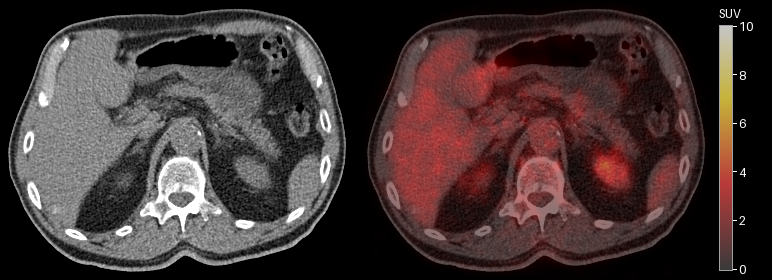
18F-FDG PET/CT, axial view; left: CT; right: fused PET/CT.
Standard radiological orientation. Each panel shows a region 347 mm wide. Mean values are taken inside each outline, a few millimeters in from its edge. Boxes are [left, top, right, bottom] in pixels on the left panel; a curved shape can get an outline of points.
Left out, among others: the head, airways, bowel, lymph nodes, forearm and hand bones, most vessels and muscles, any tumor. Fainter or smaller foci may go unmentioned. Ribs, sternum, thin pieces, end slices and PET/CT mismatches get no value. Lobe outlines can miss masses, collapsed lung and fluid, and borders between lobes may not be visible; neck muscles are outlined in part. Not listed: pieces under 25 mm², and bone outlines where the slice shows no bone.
The slice passes through the abdomen.
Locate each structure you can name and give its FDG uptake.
Outlined structures:
Left adrenal gland: [210, 125, 223, 146]
Right adrenal gland: [130, 137, 148, 153]
Left kidney: [235, 156, 271, 187]; SUVmean about 3.5, above the liver
Right kidney: [115, 173, 132, 187]
Liver: [32, 36, 158, 223]; SUVmean about 2.2
Pancreas: outline 175,82 209,88 222,104 231,108 234,113 231,120 213,112 198,96 182,98 162,93 167,85 and [246, 121, 278, 156]; SUVmean about 1.4, below the liver
Spleen: [289, 156, 318, 209]; SUVmean about 1.7, below the liver
Stomach: [133, 34, 260, 127]; SUVmean about 0.7, well below the liver
Aorta: [170, 122, 201, 152]; SUVmean about 2.1, similar to the liver
Inferior vena cava: [138, 121, 160, 138]; SUVmean about 1.7, below the liver
Portal and splenic vein: [129, 104, 149, 120]
Left deep back muscles: [189, 216, 255, 249]; SUVmean about 0.8
Right deep back muscles: [109, 221, 177, 255]; SUVmean about 0.7
Vertebra: [141, 156, 220, 230]; SUVmean about 1.9
Right ribs: [39, 96, 46, 104] and [24, 131, 32, 150] and [27, 182, 40, 207] and [116, 227, 131, 235] and [65, 230, 85, 238]
Left ribs: [319, 110, 329, 130] and [321, 156, 329, 181] and [289, 207, 303, 220] and [236, 221, 254, 227]
Increased uptake in or close to the left kidney lies at [241, 160, 251, 171]; peak SUV 4.8 in this picture.